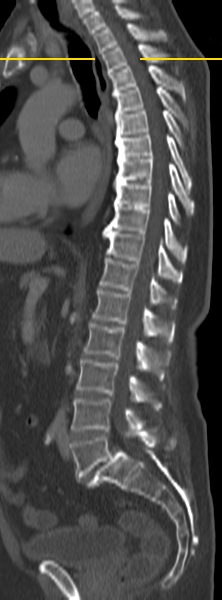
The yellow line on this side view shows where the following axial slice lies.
The slice is at T3.
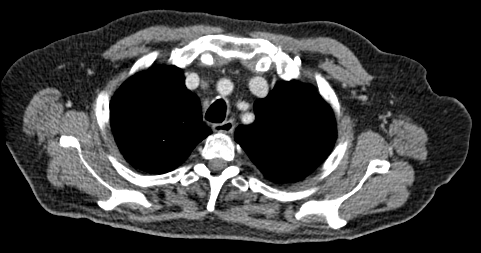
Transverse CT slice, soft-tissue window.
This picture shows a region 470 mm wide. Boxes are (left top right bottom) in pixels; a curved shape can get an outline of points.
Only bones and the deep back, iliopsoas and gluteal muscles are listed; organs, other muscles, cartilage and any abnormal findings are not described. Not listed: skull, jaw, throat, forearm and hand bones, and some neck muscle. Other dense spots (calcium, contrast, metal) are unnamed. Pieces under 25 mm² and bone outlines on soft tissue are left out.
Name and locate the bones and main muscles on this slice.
The T3 vertebra is at (203 134 233 159) and outline 231,166 237,169 234,174 223,180 214,199 213,210 209,210 211,182 200,171 208,171 212,177 219,177. The part of T4 is at (181 172 197 184) and (232 177 247 190) and (195 165 207 173). Left 1st rib: (277 52 299 79). Left 2nd rib at outline 317,77 322,78 333,92 339,111 335,111 331,103 321,93. Left 3rd rib at outline 345,143 342,156 333,170 321,178 326,160 338,146. Left 4th rib at outline 250,178 275,191 303,192 312,189 313,191 300,198 283,201 252,189 248,182. Right 1st rib: (169 45 194 67). Right 2nd rib at (129 52 156 73). The right 3rd rib is at (97 94 108 128). Right 4th rib: outline 109,157 141,177 153,177 189,167 174,182 140,185 121,174. The sternum is at (203 35 265 58). Left clavicle: (256 57 271 70). Right clavicle at (201 54 212 63). Left scapula: outline 375,159 386,161 388,169 371,173 340,204 337,213 344,221 343,225 333,227 318,214 297,215 307,200 335,199 350,192. The right scapula is at outline 62,136 77,140 82,158 105,183 117,190 138,191 148,204 125,201 109,209 102,207 99,202 110,197 110,190 81,161 76,148 60,143. Left deep back muscles at (220 185 251 208). Right deep back muscles: (178 180 208 205).